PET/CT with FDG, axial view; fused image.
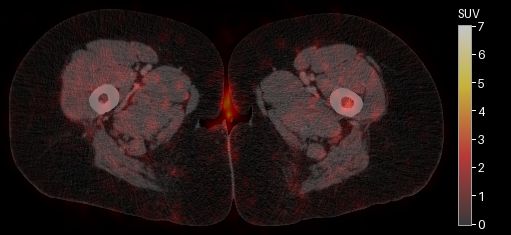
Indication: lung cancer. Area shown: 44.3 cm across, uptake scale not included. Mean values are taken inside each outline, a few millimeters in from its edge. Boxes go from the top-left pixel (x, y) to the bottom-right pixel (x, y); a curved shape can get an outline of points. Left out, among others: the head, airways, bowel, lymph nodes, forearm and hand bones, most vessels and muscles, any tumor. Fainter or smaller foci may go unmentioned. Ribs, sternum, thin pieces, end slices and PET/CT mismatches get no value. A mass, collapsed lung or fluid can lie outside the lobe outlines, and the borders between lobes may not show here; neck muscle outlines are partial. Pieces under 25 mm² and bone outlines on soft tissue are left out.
Upper thighs.
On this slice:
Left gluteus maximus: (310, 131) to (365, 186); SUVmean 0.4
Right gluteus maximus: (92, 131) to (149, 183); SUVmean 0.4
Left femur: (330, 88) to (362, 116); SUVmean 1.4
Right femur: (89, 84) to (118, 113); SUVmean 0.7